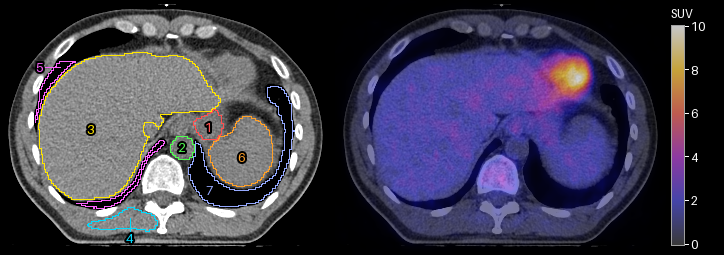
PET/CT with FDG, axial view; CT on the left, PET fused with CT on the right.
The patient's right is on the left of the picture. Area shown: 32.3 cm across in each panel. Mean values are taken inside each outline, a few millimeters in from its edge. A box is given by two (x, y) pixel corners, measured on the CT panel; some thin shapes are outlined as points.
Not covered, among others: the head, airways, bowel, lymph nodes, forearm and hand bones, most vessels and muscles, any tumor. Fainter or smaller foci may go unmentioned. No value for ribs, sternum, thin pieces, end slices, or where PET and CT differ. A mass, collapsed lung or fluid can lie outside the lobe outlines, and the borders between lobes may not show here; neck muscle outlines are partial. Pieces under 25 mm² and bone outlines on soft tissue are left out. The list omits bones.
Lower chest and upper abdomen.
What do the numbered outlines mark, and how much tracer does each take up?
1: stomach, SUVmean 2.6, above the liver
2: aorta, SUVmean 1.2, below the liver
3: liver, SUVmean 2.2
4: right deep back muscles, SUVmean 0.9
5: right lower lobe
6: spleen, SUVmean 2.0, similar to the liver
7: left lower lobe, SUVmean 0.5, well below the liver
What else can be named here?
Right middle lobe: (58, 29)-(129, 62); SUVmean 0.3, well below the liver
Myocardium: (228, 59)-(255, 89); peak above SUV 10, the top of the scale
Left ventricle: (238, 66)-(247, 75)
Right ventricle: (210, 55)-(235, 74)
Inferior vena cava: (144, 123)-(157, 135)
Left deep back muscles: (168, 210)-(244, 232); SUVmean 1.0